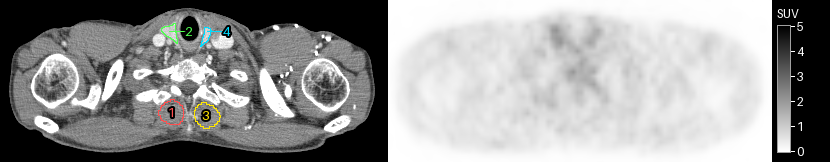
18F-FDG PET/CT, axial view; CT on the left, PET in inverted gray scale on the right.
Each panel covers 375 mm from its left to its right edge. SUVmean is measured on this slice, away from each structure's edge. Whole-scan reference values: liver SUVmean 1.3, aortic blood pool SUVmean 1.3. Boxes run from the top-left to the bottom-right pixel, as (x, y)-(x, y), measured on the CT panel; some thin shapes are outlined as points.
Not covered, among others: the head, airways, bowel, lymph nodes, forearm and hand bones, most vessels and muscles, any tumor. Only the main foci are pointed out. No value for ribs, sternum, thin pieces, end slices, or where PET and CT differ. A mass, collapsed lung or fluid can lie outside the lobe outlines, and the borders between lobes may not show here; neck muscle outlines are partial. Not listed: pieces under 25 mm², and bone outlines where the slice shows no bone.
The slice passes through the thoracic inlet.
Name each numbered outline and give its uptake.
1: right deep back muscles, SUVmean 0.8
2: right thyroid lobe
3: left deep back muscles, SUVmean 0.7
4: left thyroid lobe
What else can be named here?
Left clavicle: outline (260, 67) (266, 70) (275, 90) (293, 111) (292, 116) (277, 113) (265, 99) (259, 77); SUVmean 0.7
Right clavicle: (100, 59)-(122, 102)
Left humerus: (302, 58)-(349, 111); SUVmean 0.3
Right humerus: (31, 54)-(78, 107); SUVmean 0.4
Left scapula: (325, 115)-(349, 132) and (282, 85)-(293, 108)
Right scapula: (68, 85)-(100, 111) and (35, 116)-(57, 132); SUVmean 0.5
Vertebrae (parts of two levels): (170, 59)-(203, 83) and (172, 85)-(180, 94) and (194, 85)-(219, 104) and (154, 92)-(169, 104); SUVmean 1.5
Right ribs: (160, 66)-(173, 74) and (134, 68)-(150, 78) and (137, 88)-(161, 100)
Left ribs: (203, 63)-(216, 73) and (231, 70)-(246, 80) and outline (210, 79) (222, 90) (232, 95) (248, 98) (248, 101) (242, 106) (230, 104) (210, 87)